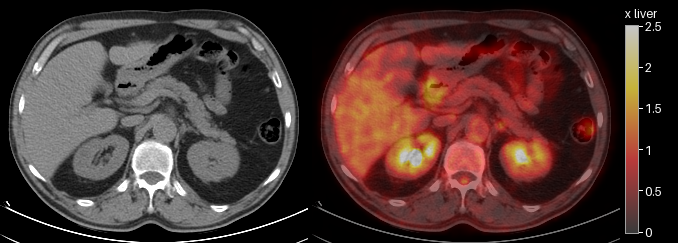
PET/CT with FDG, axial view; left: CT; right: fused PET/CT.
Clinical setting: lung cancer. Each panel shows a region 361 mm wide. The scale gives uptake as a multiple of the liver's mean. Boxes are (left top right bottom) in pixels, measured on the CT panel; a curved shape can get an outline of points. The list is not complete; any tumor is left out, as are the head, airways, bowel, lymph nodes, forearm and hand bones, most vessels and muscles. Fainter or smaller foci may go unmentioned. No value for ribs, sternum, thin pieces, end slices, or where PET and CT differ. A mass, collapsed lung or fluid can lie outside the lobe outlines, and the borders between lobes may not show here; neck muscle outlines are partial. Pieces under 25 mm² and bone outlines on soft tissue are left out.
The slice passes through the abdomen.
[{"structure": "left adrenal", "location": "(181 121 198 133)"}, {"structure": "gallbladder", "location": "(98 80 111 91)"}, {"structure": "left kidney", "location": "(187 141 239 180)", "uptake": "about 1.3 x liver"}, {"structure": "right kidney", "location": "(73 134 129 179)", "uptake": "about 1.5 x liver"}, {"structure": "liver", "location": "(23 41 154 177)", "uptake": "here 1.1 times the whole liver's mean"}, {"structure": "pancreas", "location": "outline 167,75 188,85 189,90 202,101 208,112 209,122 229,134 235,143 227,143 201,132 190,119 186,101 171,88 145,91 146,84", "uptake": "about 0.7 x liver"}, {"structure": "stomach with its contents", "location": "(121 33 195 83)", "uptake": "about 0.5 x liver"}, {"structure": "aorta", "location": "(153 117 176 141)", "uptake": "about 0.9 x liver"}, {"structure": "IVC", "location": "(121 115 143 125)"}, {"structure": "portal or splenic vein", "location": "(134 89 179 105)"}, {"structure": "left paraspinal muscles", "location": "(155 194 211 223)", "uptake": "about 0.3 x liver"}, {"structure": "right paraspinal muscles", "location": "(88 192 146 220)", "uptake": "about 0.3 x liver"}, {"structure": "vertebra", "location": "(132 142 173 209)", "uptake": "about 0.9 x liver"}, {"structure": "right ribs", "location": "(33 66 39 73) and (19 96 23 111) and (29 165 44 180) and (118 181 128 190) and (77 200 93 206)"}, {"structure": "left ribs", "location": "(274 73 280 87) and (286 114 290 126) and (264 170 278 184) and (174 182 185 195) and (211 206 227 211)"}]
On PET there is increased uptake at (203 148 216 162), in or next to the left kidney (peak above the display maximum of 2.5 x liver). Increased uptake in or close to the right kidney lies at (87 149 109 166) and (113 143 120 155); brightest of these: peak above the display maximum of 2.5 x liver.